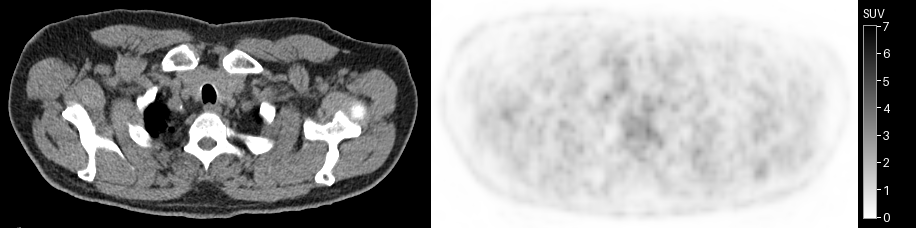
PET/CT with FDG, axial view; left: CT; right: PET, darker meaning more uptake.
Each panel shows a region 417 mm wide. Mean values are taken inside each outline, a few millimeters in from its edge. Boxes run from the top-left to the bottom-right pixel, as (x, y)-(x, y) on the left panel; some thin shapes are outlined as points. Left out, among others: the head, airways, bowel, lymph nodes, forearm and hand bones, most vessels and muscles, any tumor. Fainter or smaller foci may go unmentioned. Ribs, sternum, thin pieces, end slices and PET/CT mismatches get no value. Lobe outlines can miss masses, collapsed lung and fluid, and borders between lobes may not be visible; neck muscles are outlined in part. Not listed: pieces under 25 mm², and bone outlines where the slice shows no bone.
The slice passes through the thoracic inlet.
Right upper lobe: (145, 104)-(164, 135). The left thyroid lobe is at (213, 72)-(234, 102), SUVmean 1.1. Right thyroid lobe: (191, 72)-(212, 99). Left deep back muscles, (212, 156)-(241, 183), SUVmean 1.2. The right deep back muscles are at (169, 154)-(201, 181), SUVmean 1.1. The left clavicle is at (223, 51)-(262, 73), SUVmean 1.3. Right clavicle (161, 46)-(196, 70): SUVmean 1.6. The left humerus is at (346, 101)-(366, 123). Left scapula (304, 110)-(361, 184): SUVmean 1.3. Right scapula, outline (74, 102) (84, 108) (99, 131) (116, 148) (102, 147) (96, 151) (95, 173) (91, 180) (78, 174) (86, 167) (88, 156) (81, 144) (79, 130) (62, 114), SUVmean 1.4. The vertebra is at (184, 114)-(243, 167), SUVmean 2.3. Right ribs at (138, 87)-(157, 110) and (130, 125)-(149, 146). Left ribs: (261, 104)-(274, 121) and (244, 136)-(271, 153).